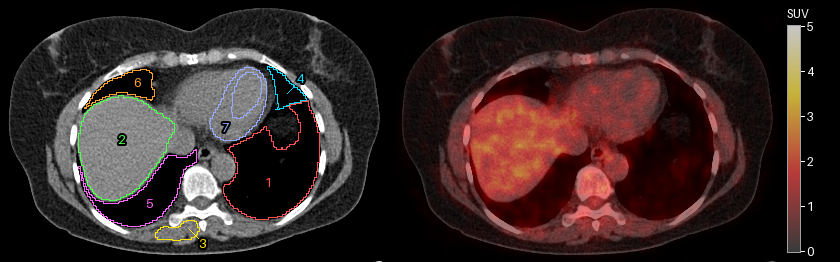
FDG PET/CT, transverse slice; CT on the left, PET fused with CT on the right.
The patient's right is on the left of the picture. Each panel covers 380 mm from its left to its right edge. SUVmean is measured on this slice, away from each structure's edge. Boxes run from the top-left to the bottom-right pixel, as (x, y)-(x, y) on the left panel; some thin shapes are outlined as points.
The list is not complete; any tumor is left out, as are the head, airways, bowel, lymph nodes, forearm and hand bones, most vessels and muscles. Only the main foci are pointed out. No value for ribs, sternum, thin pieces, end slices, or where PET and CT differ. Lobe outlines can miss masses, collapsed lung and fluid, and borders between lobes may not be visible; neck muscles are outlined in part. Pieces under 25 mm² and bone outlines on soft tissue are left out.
Level of the lung bases and upper abdomen.
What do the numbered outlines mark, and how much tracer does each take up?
1: left lower lobe, SUVmean 0.5
2: liver, SUVmean 2.0
3: right deep back muscles, SUVmean 0.8
4: left upper lobe
5: right lower lobe, SUVmean 0.6
6: right middle lobe, SUVmean 0.4
7: myocardium, SUVmean 1.0
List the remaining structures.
Right atrium: (178, 117)-(188, 123)
Left ventricle: (232, 73)-(260, 117); SUVmean 1.0
Right ventricle: (177, 69)-(237, 122); SUVmean 1.0
Aorta: (212, 153)-(236, 180); SUVmean 1.3
Inferior vena cava: (167, 130)-(194, 154); SUVmean 1.2
Left deep back muscles: (207, 218)-(254, 236); SUVmean 0.9
Sternum: (181, 55)-(204, 63)
Vertebrae (parts of two levels): (184, 167)-(217, 200) and (169, 206)-(232, 226) and (200, 220)-(205, 229); SUVmean 1.8
Right ribs: (104, 67)-(122, 80) and (78, 93)-(89, 108) and (70, 126)-(75, 145) and (73, 164)-(80, 183) and (92, 210)-(129, 233)
Left ribs: (262, 57)-(286, 72) and (301, 84)-(311, 99) and (315, 113)-(323, 132) and (318, 150)-(325, 174) and (277, 198)-(309, 225)